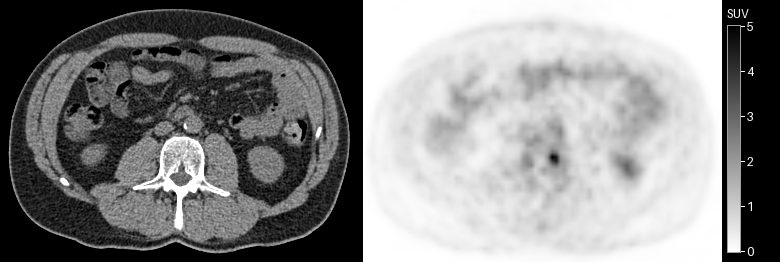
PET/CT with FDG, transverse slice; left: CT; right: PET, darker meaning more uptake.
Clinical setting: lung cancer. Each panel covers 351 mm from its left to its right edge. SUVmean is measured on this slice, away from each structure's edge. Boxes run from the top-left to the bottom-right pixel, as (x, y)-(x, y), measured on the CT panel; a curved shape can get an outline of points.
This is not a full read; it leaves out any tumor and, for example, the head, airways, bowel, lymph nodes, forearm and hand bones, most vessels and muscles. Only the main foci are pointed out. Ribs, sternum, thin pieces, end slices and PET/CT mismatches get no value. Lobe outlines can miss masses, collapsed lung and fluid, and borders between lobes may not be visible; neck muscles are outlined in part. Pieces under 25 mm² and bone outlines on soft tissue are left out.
Abdomen.
[{"structure": "left kidney", "location": "(248, 146)-(284, 182)", "uptake": "SUVmean about 2.0"}, {"structure": "right kidney", "location": "(82, 144)-(104, 163)"}, {"structure": "aorta", "location": "(183, 115)-(202, 132)", "uptake": "SUVmean about 1.7"}, {"structure": "inferior vena cava", "location": "(154, 121)-(173, 134)"}, {"structure": "left deep back muscles", "location": "(185, 195)-(253, 237)", "uptake": "SUVmean about 0.6"}, {"structure": "right deep back muscles", "location": "(105, 192)-(173, 234)", "uptake": "SUVmean about 0.6"}, {"structure": "left psoas", "location": "(205, 135)-(236, 186)", "uptake": "SUVmean about 0.7"}, {"structure": "right psoas", "location": "(117, 138)-(156, 182)", "uptake": "SUVmean about 0.7"}, {"structure": "vertebra", "location": "outline (174, 137) (188, 137) (199, 143) (203, 152) (203, 178) (209, 185) (228, 192) (223, 196) (214, 191) (200, 188) (192, 191) (189, 188) (180, 202) (180, 228) (175, 227) (177, 194) (173, 188) (134, 188) (157, 176) (161, 149)", "uptake": "SUVmean about 1.9"}, {"structure": "right rib", "location": "(60, 178)-(67, 183)"}]